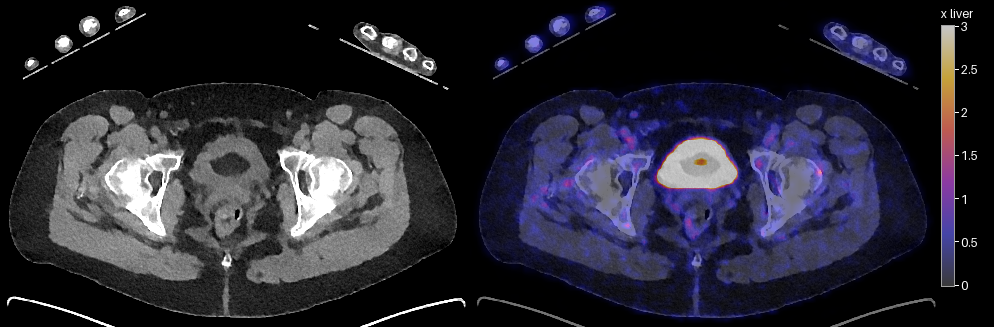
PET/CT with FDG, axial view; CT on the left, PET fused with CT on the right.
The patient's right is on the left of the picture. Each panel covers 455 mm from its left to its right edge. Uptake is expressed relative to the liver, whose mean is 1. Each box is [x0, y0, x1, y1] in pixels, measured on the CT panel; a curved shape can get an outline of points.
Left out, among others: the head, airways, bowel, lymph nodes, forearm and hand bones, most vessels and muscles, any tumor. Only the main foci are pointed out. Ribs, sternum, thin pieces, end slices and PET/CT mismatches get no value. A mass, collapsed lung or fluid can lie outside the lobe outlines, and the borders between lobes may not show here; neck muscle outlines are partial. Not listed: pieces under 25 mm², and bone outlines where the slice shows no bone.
Pelvic level.
The urinary bladder is at [191, 137, 268, 191], peak over 3 x liver, where the scale ends. The left external iliac or femoral artery is at [300, 124, 310, 134]. Right external iliac or femoral artery: [149, 127, 159, 137]. The left external iliac or femoral vein is at [293, 132, 302, 143]. Right external iliac or femoral vein at [157, 133, 167, 145]. Left gluteus maximus, outline 399,199 406,202 406,225 386,248 349,265 295,280 263,282 254,277 251,267 256,261 364,226, mean uptake 0.2 times the liver's. The right gluteus maximus is at [53, 209, 196, 278], mean uptake 0.2 times the liver's. The left gluteus medius is at [363, 196, 390, 218], mean uptake 0.3 times the liver's. The right gluteus medius is at [62, 155, 85, 214], mean uptake 0.5 times the liver's. The left gluteus minimus is at [351, 173, 369, 206]. Right gluteus minimus at [83, 173, 101, 205]. The left iliopsoas is at [310, 122, 342, 151], mean uptake 0.4 times the liver's. Right iliopsoas, [120, 124, 150, 149], mean uptake 0.2 times the liver's. The left acetabulum, superior pubic ramus and ischium are at outline 282,150 299,150 313,156 312,165 298,172 299,189 305,195 310,193 316,198 333,201 335,206 296,237 291,235 291,229 297,223 299,210 290,175 280,166 279,152, mean uptake 0.4 times the liver's. The right acetabulum, superior pubic ramus and ischium are at outline 157,153 181,155 178,168 167,179 159,207 159,218 164,227 162,235 153,234 126,208 128,202 141,201 146,196 155,195 159,189 159,173 149,169 143,161 146,156, mean uptake 0.5 times the liver's. Coccyx or lowest sacrum: [222, 253, 230, 265]. The left femur is at [307, 155, 354, 202], mean uptake 0.2 times the liver's. Right femur, [105, 158, 151, 203], mean uptake 0.2 times the liver's.